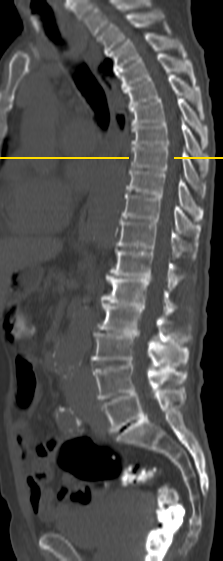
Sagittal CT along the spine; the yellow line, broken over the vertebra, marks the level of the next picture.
The line runs through the body of T8.
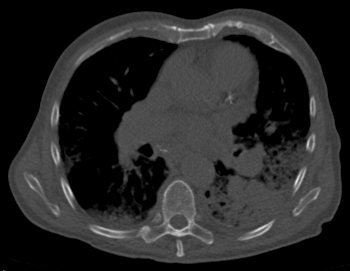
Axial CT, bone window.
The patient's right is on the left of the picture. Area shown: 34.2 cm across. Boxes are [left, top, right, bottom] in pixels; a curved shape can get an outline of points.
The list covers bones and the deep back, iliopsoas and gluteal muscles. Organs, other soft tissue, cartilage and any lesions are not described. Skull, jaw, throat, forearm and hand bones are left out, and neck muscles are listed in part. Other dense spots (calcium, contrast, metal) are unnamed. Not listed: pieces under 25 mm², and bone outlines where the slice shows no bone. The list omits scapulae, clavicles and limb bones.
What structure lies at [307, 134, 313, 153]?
Left 6th rib.
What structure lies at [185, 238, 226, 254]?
Left deep back muscles.
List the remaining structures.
Right 8th rib: [91, 226, 132, 237] and [135, 225, 151, 236] and [153, 212, 161, 223]
Left 4th rib: [264, 32, 290, 54]
Left 5th rib: [310, 97, 315, 116]
Sternum: [176, 25, 210, 41]
Right 5th rib: [51, 103, 58, 126]
Right 4th rib: [74, 34, 119, 65]
Left 8th rib: [237, 221, 272, 240]
Right deep back muscles: [137, 237, 173, 253]
Right 6th rib: [51, 143, 59, 165]
T8 vertebra: [144, 180, 212, 243]
Part of T7: [176, 240, 183, 256]
Right 7th rib: [62, 178, 73, 208]
Left 7th rib: [293, 167, 306, 194]